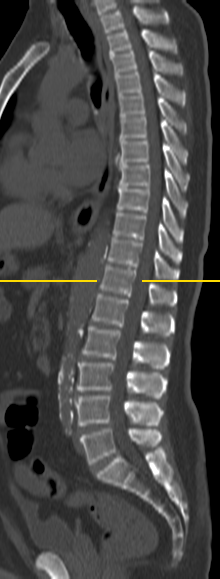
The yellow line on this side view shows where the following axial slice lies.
The slice is at T12.
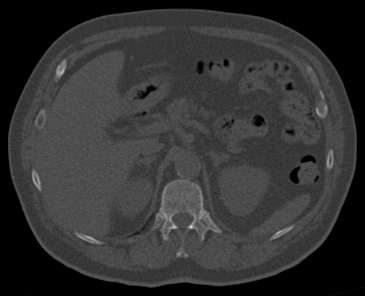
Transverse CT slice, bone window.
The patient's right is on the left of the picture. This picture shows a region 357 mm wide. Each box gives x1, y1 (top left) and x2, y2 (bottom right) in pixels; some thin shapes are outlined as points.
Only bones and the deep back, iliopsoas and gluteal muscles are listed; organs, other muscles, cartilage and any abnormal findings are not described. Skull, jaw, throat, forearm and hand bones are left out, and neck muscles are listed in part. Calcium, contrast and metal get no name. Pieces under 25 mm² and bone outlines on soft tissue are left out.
T12 vertebra: x1=160 y1=180 x2=207 y2=239. Left 9th rib: x1=316 y1=100 x2=327 y2=116. Left 10th rib at x1=326 y1=149 x2=333 y2=168. Left 11th rib at x1=271 y1=224 x2=293 y2=239. Left 12th rib at x1=203 y1=214 x2=221 y2=233. The right 9th rib is at x1=36 y1=109 x2=45 y2=126. Right 10th rib: x1=32 y1=169 x2=39 y2=190. Right 11th rib: x1=74 y1=232 x2=101 y2=243. The right 12th rib is at x1=154 y1=213 x2=162 y2=227. The left deep back muscles are at x1=188 y1=237 x2=259 y2=267. Right deep back muscles: x1=103 y1=237 x2=176 y2=267.